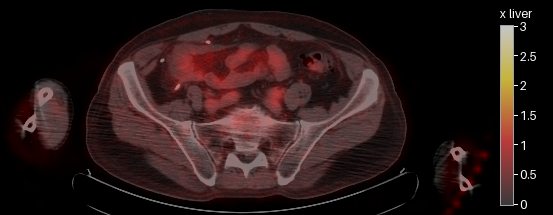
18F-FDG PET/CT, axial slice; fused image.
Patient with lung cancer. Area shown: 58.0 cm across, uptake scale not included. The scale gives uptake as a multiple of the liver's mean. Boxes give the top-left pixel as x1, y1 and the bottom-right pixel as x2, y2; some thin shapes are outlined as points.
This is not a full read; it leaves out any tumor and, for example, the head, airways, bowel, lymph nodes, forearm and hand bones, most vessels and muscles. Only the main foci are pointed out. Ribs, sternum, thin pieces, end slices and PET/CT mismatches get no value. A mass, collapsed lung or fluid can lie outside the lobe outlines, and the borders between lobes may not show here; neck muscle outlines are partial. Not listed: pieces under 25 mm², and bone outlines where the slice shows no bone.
The slice passes through the pelvis.
The left iliac artery is at x1=268 y1=89 x2=280 y2=97. The right iliac artery is at x1=222 y1=92 x2=237 y2=101. The left iliac vein is at x1=263 y1=97 x2=281 y2=113. The right iliac vein is at x1=205 y1=99 x2=217 y2=111. Left paraspinal muscles, x1=250 y1=169 x2=273 y2=187, about 0.3 x liver. Right paraspinal muscles x1=218 y1=168 x2=241 y2=187: about 0.3 x liver. Left gluteus maximus, x1=296 y1=166 x2=326 y2=186, about 0.2 x liver. Right gluteus maximus, outline 144,156 152,156 181,168 194,178 196,186 188,188 178,183 149,164, about 0.2 x liver. Left gluteus medius outline 378,103 379,119 376,128 367,138 319,164 307,163 310,154 324,137: about 0.2 x liver. The right gluteus medius is at x1=110 y1=100 x2=184 y2=163, about 0.3 x liver. Right gluteus minimus at x1=118 y1=85 x2=125 y2=100. Left iliacus muscle, outline 353,87 355,89 351,99 336,114 319,120 304,117 304,113 313,108 327,108, about 0.2 x liver. Left psoas muscle x1=283 y1=83 x2=310 y2=107: about 0.2 x liver. Right iliopsoas muscle x1=145 y1=87 x2=202 y2=119: about 0.3 x liver. The left iliac bone is at outline 367,69 377,78 375,101 326,130 309,150 293,178 285,184 279,184 276,173 278,165 296,141 301,121 320,122 340,112 354,96 363,72, about 0.2 x liver. Right iliac bone, outline 129,62 133,64 144,96 154,109 174,120 190,122 193,137 214,166 215,177 212,185 200,180 168,130 132,104 118,73 119,67, about 0.2 x liver. The sacrum is at x1=193 y1=107 x2=299 y2=176, about 0.4 x liver.